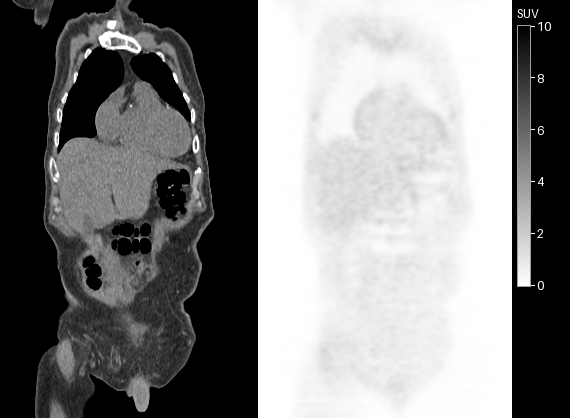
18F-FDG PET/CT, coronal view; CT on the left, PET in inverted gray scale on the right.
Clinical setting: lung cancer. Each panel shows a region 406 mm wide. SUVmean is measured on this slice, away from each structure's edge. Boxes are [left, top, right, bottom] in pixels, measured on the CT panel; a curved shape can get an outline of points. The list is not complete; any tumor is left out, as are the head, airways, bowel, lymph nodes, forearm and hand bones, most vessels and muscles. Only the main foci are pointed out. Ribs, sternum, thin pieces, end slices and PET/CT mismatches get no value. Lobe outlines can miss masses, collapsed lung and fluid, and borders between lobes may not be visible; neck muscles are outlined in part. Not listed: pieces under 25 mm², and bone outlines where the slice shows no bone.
The plane lies in the front part of the trunk.
[{"structure": "gallbladder", "location": "[84, 216, 92, 230]"}, {"structure": "liver", "location": "[56, 139, 179, 230]", "uptake": "SUVmean 1.4"}, {"structure": "right lower lobe", "location": "[59, 141, 65, 149]"}, {"structure": "right middle lobe", "location": "[59, 97, 105, 140]", "uptake": "SUVmean 0.3"}, {"structure": "left upper lobe", "location": "outline 147,54 154,54 162,64 168,67 175,87 178,88 189,112 189,119 186,119 179,110 176,110 174,106 164,100 149,81 142,80 134,72 131,65 132,60 137,56 146,56", "uptake": "SUVmean 0.3"}, {"structure": "right upper lobe", "location": "[68, 49, 122, 98]", "uptake": "SUVmean 0.3"}, {"structure": "stomach", "location": "[117, 214, 126, 218]"}, {"structure": "myocardium", "location": "outline 158,109 172,109 182,116 190,133 190,143 186,151 182,153 169,151 150,132 148,118 152,112", "uptake": "SUVmean 1.2"}, {"structure": "right atrium", "location": "[95, 94, 119, 138]", "uptake": "SUVmean 1.3"}, {"structure": "left ventricle", "location": "[161, 114, 185, 151]", "uptake": "SUVmean 1.2"}, {"structure": "right ventricle", "location": "[115, 86, 173, 155]", "uptake": "SUVmean 1.1"}, {"structure": "pulmonary artery", "location": "[137, 82, 145, 85]"}, {"structure": "right clavicle", "location": "[107, 21, 115, 31]"}, {"structure": "sternum", "location": "[110, 32, 139, 51]"}, {"structure": "right ribs", "location": "[99, 37, 102, 42] and [85, 51, 90, 57] and [73, 73, 77, 81] and [62, 94, 67, 104] and [57, 109, 61, 121] and [54, 133, 58, 145] and [50, 157, 58, 179]"}, {"structure": "left ribs", "location": "[156, 52, 163, 61] and [172, 73, 177, 81] and [183, 94, 188, 102] and [190, 109, 194, 123] and [192, 137, 197, 151]"}]